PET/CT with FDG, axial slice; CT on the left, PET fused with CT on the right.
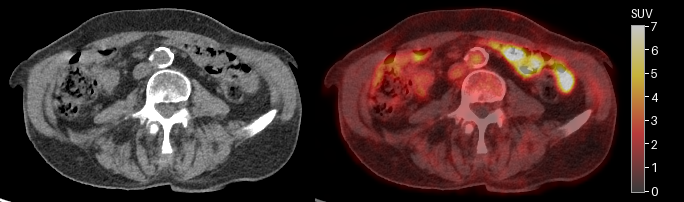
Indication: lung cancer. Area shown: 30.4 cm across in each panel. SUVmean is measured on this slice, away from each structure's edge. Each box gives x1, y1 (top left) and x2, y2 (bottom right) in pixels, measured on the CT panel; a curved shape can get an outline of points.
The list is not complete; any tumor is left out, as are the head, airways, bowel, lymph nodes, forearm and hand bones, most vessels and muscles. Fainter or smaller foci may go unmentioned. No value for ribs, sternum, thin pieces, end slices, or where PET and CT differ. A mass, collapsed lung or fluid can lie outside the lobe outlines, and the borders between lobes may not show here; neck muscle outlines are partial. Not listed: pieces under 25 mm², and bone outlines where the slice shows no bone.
Lower abdomen, at the iliac crests.
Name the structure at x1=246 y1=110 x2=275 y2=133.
Left ilium.
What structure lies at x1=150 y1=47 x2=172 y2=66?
Aorta, SUVmean about 3.1.
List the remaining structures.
Vertebrae (parts of two levels): outline 165,70 177,72 189,82 189,94 185,100 159,101 152,105 164,119 181,112 184,115 185,123 177,121 169,128 168,151 163,150 163,125 158,120 146,117 142,121 132,115 146,104 150,78 and x1=150 y1=125 x2=157 y2=132; SUVmean about 2.4
Right psoas: x1=98 y1=92 x2=138 y2=123; SUVmean about 0.9
Right deep back muscles: x1=98 y1=126 x2=159 y2=179; SUVmean about 1.1
Left deep back muscles: x1=173 y1=130 x2=230 y2=176; SUVmean about 1.3
Left psoas: x1=194 y1=84 x2=226 y2=114; SUVmean about 1.0
Inferior vena cava: x1=133 y1=62 x2=150 y2=78
Further areas of uptake in the abdomen or pelvis: x1=188 y1=47 x2=226 y2=75 and x1=241 y1=66 x2=258 y2=90; brightest of these: peak over SUV 7, where the scale ends.